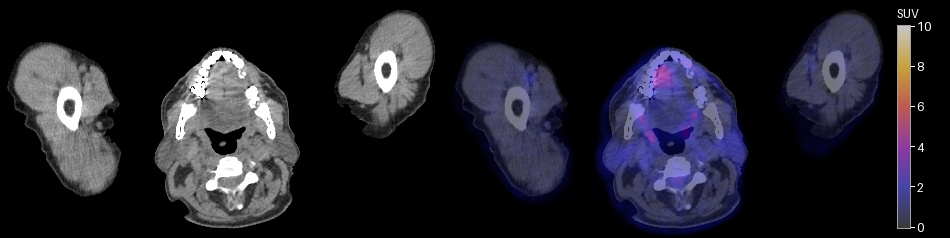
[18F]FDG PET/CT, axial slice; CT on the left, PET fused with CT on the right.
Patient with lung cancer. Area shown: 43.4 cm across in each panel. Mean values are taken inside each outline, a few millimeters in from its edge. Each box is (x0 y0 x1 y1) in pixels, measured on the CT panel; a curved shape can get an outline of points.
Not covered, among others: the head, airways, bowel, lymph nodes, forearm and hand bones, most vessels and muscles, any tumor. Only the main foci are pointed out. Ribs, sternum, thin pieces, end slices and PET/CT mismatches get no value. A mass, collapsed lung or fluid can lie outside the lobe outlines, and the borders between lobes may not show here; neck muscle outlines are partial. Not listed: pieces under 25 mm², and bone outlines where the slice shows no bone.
Level of the upper cervical spine.
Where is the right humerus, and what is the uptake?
At (57 86 81 129); SUVmean 0.4.
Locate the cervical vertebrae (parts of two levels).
At (220 157 238 167) and (215 163 240 176) and (236 173 256 191) and (206 180 215 190) and (235 203 241 208).
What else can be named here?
Left humerus: (375 50 396 92); SUVmean 0.4
Focal uptake at the level of the upper neck, over 4 cm in front of the spine, at (207 68 219 82): peak SUV 4.7 in this picture.